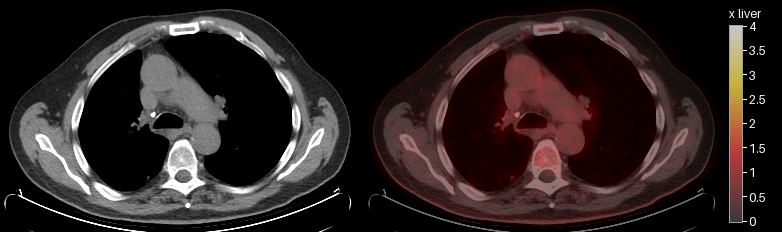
18F-FDG PET/CT, axial view; left: CT; right: fused PET/CT.
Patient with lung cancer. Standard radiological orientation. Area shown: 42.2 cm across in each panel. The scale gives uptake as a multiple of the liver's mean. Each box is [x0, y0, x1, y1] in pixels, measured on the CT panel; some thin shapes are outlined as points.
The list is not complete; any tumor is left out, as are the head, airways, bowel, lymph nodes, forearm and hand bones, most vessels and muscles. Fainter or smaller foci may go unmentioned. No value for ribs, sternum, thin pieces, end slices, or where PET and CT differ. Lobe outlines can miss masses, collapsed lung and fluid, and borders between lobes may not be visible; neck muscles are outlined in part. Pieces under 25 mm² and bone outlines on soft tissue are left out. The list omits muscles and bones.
Thoracic level.
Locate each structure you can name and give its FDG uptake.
Structures:
- Left lower lobe: [205, 127, 290, 185]; mean uptake 0.2 times the liver's
- Right lower lobe: [152, 143, 167, 175]
- Left upper lobe: [166, 33, 291, 130]; mean uptake 0.2 times the liver's
- Right upper lobe: [79, 51, 167, 189]; mean uptake 0.3 times the liver's
- Aorta: [141, 54, 176, 91] and [191, 124, 220, 153]; mean uptake 0.7 times the liver's
- Pulmonary artery: [170, 77, 220, 124]; mean uptake 0.6 times the liver's